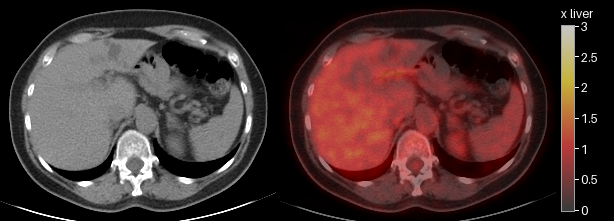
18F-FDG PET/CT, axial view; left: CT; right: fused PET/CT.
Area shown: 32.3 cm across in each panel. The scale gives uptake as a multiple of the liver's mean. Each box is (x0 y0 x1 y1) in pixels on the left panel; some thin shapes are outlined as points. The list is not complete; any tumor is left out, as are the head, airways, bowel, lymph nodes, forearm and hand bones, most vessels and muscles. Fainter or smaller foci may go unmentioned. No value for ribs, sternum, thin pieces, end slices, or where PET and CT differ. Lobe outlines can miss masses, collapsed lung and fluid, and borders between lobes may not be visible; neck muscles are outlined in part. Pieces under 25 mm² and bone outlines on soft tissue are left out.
Level of the lung bases and upper abdomen.
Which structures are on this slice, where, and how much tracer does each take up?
| Structure | Location | Uptake |
|---|---|---|
| left adrenal | (168 116 174 125) | - |
| right adrenal | (111 123 117 133) | - |
| left kidney | (168 137 181 152) | - |
| liver | (31 38 154 168) | mean uptake on this slice 1.0 times the whole liver's mean |
| lower lobe of the left lung | outline 155,140 166,155 186,162 214,161 227,156 235,148 236,150 224,164 210,173 200,177 186,177 173,173 162,164 153,146 | - |
| lower lobe of the right lung | outline 111,151 112,160 108,168 94,178 75,180 57,171 94,169 109,157 | - |
| pancreas | (142 79 165 95) | - |
| spleen | (189 88 242 157) | about 0.7 x liver |
| stomach with its contents | (137 51 191 96) | about 0.4 x liver |
| aorta | (136 108 156 133) | about 0.7 x liver |
| IVC | (106 103 127 122) | about 0.8 x liver |
| portal or splenic vein | (96 79 112 86) | - |
| left paraspinal muscles | (142 177 191 198) | about 0.4 x liver |
| right paraspinal muscles | (84 178 130 200) | about 0.4 x liver |
| vertebrae (parts of two levels) | (116 131 152 182) and (126 175 149 195) | about 1.0 x liver |
| right ribs | (43 56 50 65) and (28 84 33 95) and (26 115 29 129) and (40 158 51 171) and (111 160 116 168) and (78 181 91 186) | - |
| left ribs | (229 54 238 66) and (241 83 246 93) and (245 117 250 132) and (152 156 158 164) and (219 159 233 172) and (178 178 192 183) | - |